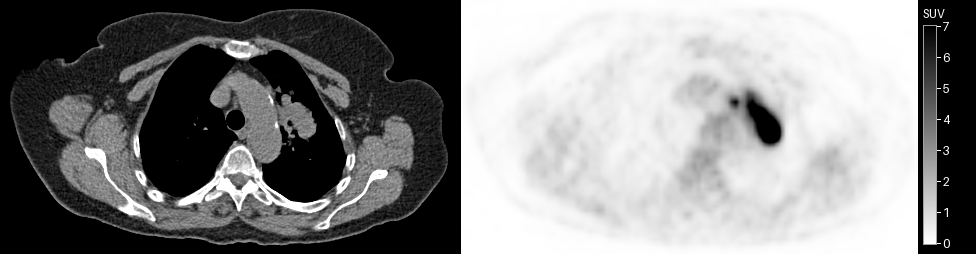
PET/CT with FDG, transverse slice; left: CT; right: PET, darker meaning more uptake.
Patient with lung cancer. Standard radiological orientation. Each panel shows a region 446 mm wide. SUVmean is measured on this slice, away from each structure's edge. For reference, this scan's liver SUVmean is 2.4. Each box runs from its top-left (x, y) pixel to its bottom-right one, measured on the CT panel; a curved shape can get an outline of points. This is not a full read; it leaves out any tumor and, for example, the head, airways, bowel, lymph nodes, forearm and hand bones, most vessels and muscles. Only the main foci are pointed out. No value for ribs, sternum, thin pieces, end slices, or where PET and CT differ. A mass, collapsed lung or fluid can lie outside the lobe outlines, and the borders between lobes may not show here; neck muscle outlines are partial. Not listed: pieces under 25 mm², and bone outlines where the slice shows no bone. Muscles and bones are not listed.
Thoracic level.
Left lower lobe, (264, 163) to (332, 201), SUVmean about 0.5, well below the liver. Left upper lobe, outline (273, 51) (280, 51) (298, 63) (334, 122) (344, 156) (337, 183) (307, 178) (273, 162) (287, 144) (281, 128) (289, 137) (294, 136) (290, 133) (292, 127) (288, 120) (304, 145) (312, 145) (320, 137) (320, 125) (315, 116) (290, 92) (278, 95) (281, 93) (279, 87) (274, 87) (251, 62), SUVmean about 0.7, well below the liver. Right upper lobe, (141, 47) to (235, 195), SUVmean about 0.5, well below the liver. Aorta (236, 77) to (281, 162): SUVmean about 1.8, below the liver.
Focal uptake in the left lung field, in or next to the left upper lobe, at (269, 90) to (321, 146): peak over SUV 7, where the scale ends.